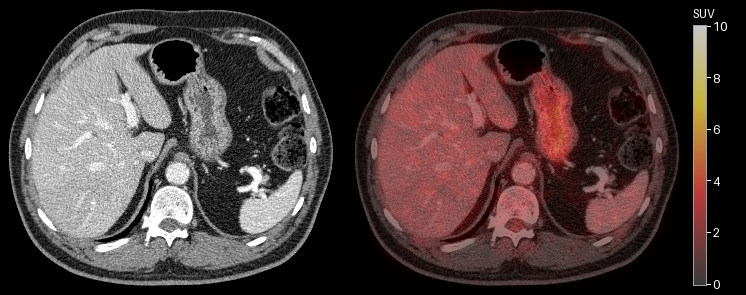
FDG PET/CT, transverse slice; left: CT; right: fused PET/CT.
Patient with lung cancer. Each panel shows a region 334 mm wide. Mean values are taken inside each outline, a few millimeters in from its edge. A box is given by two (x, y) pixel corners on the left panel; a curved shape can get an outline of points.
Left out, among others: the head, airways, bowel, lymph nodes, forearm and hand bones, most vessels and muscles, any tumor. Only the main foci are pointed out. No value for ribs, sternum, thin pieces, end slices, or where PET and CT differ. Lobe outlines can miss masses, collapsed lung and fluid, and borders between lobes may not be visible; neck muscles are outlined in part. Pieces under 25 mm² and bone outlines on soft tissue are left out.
The slice passes through the abdomen.
[{"structure": "liver", "location": "(31, 44)-(172, 237)", "uptake": "SUVmean 2.0"}, {"structure": "right lower lobe", "location": "(105, 202)-(146, 240)"}, {"structure": "spleen", "location": "(239, 171)-(301, 233)", "uptake": "SUVmean 1.7"}, {"structure": "stomach", "location": "(150, 37)-(232, 163)", "uptake": "SUVmean 2.1; within 1 cm of its outline or inside it: peak SUV 4.6 in this picture"}, {"structure": "aorta", "location": "(165, 162)-(189, 183)", "uptake": "SUVmean 1.9"}, {"structure": "inferior vena cava", "location": "(139, 148)-(157, 161)"}, {"structure": "portal and splenic vein", "location": "(121, 91)-(140, 127) and (247, 167)-(264, 196)"}, {"structure": "left deep back muscles", "location": "(174, 238)-(243, 266)", "uptake": "SUVmean 0.7"}, {"structure": "right deep back muscles", "location": "(99, 239)-(164, 266)", "uptake": "SUVmean 0.7"}, {"structure": "vertebra", "location": "(145, 187)-(192, 244)", "uptake": "SUVmean 2.0"}, {"structure": "right ribs", "location": "(36, 94)-(43, 112) and (25, 139)-(30, 158) and (39, 210)-(55, 230) and (144, 218)-(148, 226) and (99, 239)-(127, 250)"}, {"structure": "left ribs", "location": "(302, 94)-(309, 113) and (310, 139)-(315, 152) and (293, 199)-(303, 215) and (247, 238)-(264, 244)"}]